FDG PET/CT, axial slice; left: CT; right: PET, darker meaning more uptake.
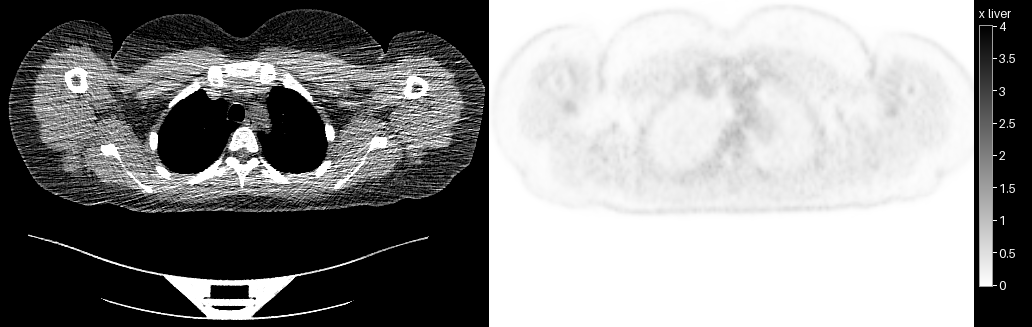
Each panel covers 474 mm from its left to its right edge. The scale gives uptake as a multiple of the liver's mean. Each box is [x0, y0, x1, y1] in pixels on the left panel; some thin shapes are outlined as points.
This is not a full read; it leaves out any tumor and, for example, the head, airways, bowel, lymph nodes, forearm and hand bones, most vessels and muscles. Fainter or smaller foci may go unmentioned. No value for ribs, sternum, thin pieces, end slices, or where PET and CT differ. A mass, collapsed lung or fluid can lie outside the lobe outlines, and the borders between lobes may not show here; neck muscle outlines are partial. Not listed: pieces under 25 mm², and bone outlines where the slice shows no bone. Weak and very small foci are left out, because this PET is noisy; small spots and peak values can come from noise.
Chest.
| Structure | Location | Uptake |
|---|---|---|
| left upper lobe | [257, 88, 323, 171] | mean uptake 0.3 times the liver's |
| right upper lobe | [159, 92, 236, 173] | mean uptake 0.2 times the liver's |
| left deep back muscles | [247, 172, 272, 192] | mean uptake 0.4 times the liver's |
| right deep back muscles | [212, 170, 238, 191] | mean uptake 0.4 times the liver's |
| left clavicle | [258, 63, 277, 83] | mean uptake 0.5 times the liver's |
| right clavicle | [207, 65, 225, 86] | mean uptake 0.7 times the liver's |
| left humerus | [403, 76, 428, 98] | mean uptake 0.4 times the liver's |
| right humerus | [65, 68, 87, 93] | mean uptake 0.3 times the liver's |
| left scapula | [367, 136, 386, 152] and [334, 156, 365, 188] | - |
| right scapula | [101, 143, 120, 160] and [127, 172, 151, 191] | - |
| sternum | [223, 62, 260, 76] | - |
| vertebrae (parts of two levels) | [230, 127, 257, 152] and [227, 158, 236, 161] and [228, 162, 257, 184] and [216, 168, 224, 175] | mean uptake 0.9 times the liver's |
| right ribs | [170, 82, 199, 106] and [150, 132, 157, 149] and [190, 160, 221, 184] and [157, 166, 168, 178] | - |
| left ribs | [283, 74, 312, 101] and [325, 125, 333, 139] and [260, 159, 289, 183] and [316, 161, 329, 175] | - |